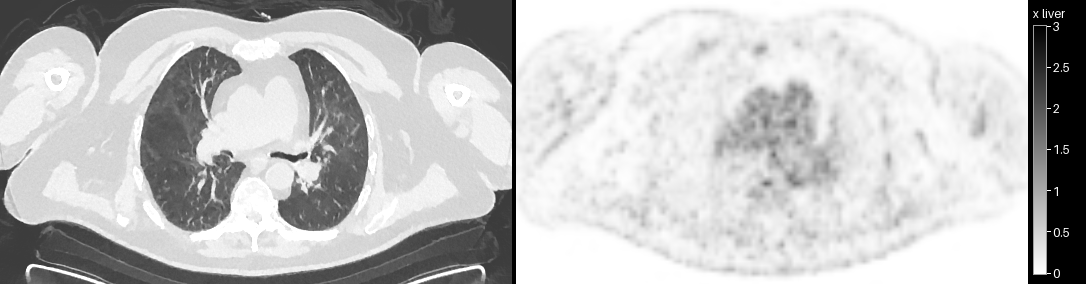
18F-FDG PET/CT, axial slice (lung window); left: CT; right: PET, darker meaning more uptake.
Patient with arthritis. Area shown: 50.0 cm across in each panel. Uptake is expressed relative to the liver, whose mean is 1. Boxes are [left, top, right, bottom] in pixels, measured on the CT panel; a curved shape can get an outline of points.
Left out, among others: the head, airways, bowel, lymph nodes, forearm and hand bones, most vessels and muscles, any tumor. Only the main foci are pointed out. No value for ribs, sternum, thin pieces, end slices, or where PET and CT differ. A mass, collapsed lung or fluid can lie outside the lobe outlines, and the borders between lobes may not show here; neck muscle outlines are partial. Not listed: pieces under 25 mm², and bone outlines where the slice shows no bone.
The slice passes through the chest.
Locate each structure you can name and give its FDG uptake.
| Structure | Location | Uptake |
|---|---|---|
| left lower lobe | [278, 172, 364, 231] | mean uptake 0.3 times the liver's |
| right lower lobe | [141, 155, 244, 232] | mean uptake 0.3 times the liver's |
| right middle lobe | [147, 123, 200, 157] | - |
| left upper lobe | [290, 47, 369, 178] | mean uptake 0.3 times the liver's |
| right upper lobe | [140, 46, 241, 165] | mean uptake 0.2 times the liver's |
| aorta | [229, 87, 261, 120] and [265, 162, 292, 189] | mean uptake 1.1 times the liver's |
| pulmonary artery | [211, 79, 294, 147] and [304, 164, 317, 178] | mean uptake 1.0 times the liver's |
| left deep back muscles | [260, 233, 296, 252] | mean uptake 0.4 times the liver's |
| right deep back muscles | [215, 233, 248, 250] | mean uptake 0.5 times the liver's |
| left humerus | [445, 83, 470, 105] | mean uptake 0.3 times the liver's |
| right humerus | [44, 67, 68, 89] | mean uptake 0.1 times the liver's |
| left scapula | outline 394,201 395,206 386,221 377,231 367,232 367,227 373,219 379,213 389,209 | - |
| right scapula | [118, 216, 126, 223] | - |
| sternum | [234, 40, 274, 59] | - |
| vertebrae (parts of two levels) | [233, 179, 274, 209] and outline 262,212 268,213 274,226 286,238 276,234 268,226 239,227 235,231 229,231 242,213 249,224 260,224 and [244, 227, 269, 251] | - |
| right ribs | [161, 45, 190, 78] and [135, 117, 142, 147] and [134, 168, 142, 190] and [144, 204, 165, 227] and outline 232,211 234,212 233,218 227,222 217,238 195,238 195,234 210,230 225,221 | - |
| left ribs | [324, 53, 350, 83] and [366, 116, 373, 139] and [368, 153, 376, 175] and [354, 187, 370, 215] and outline 275,205 277,216 290,226 304,231 333,231 333,236 327,240 288,238 273,216 | - |